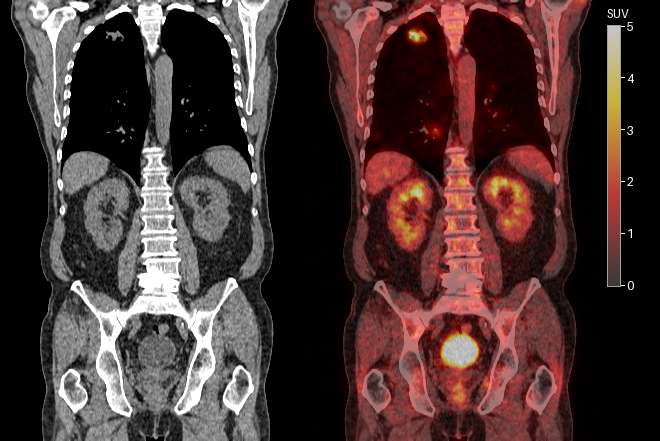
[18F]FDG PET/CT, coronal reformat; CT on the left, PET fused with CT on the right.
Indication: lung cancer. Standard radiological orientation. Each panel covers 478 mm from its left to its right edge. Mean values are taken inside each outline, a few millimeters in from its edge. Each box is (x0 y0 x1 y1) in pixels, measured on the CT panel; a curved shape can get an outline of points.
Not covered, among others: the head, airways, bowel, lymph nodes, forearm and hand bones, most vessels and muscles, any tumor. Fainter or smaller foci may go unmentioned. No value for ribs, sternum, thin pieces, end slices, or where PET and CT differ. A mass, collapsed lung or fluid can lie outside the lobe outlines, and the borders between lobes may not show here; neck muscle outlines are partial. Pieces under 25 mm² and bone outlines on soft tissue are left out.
The plane lies in the back part of the trunk.
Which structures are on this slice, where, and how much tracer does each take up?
Structures:
Urinary bladder: (139 336 176 363); peak above SUV 5, the top of the scale
Left kidney: (179 176 230 241); SUVmean 2.3
Right kidney: (84 178 128 250); SUVmean 2.3
Liver: (62 152 109 194); SUVmean 1.7
Left lower lobe: (170 68 250 175); SUVmean 0.4
Right lower lobe: (62 69 149 183); SUVmean 0.4
Left upper lobe: (160 9 233 78); SUVmean 0.3
Right upper lobe: (70 13 144 97); SUVmean 0.4
Spleen: (204 146 250 192); SUVmean 1.3
Aorta: (154 54 172 147); SUVmean 1.4
Left gluteus medius: (222 289 256 363); SUVmean 0.8
Right gluteus medius: (53 297 84 374); SUVmean 0.9
Left gluteus minimus: (213 321 226 363)
Right gluteus minimus: (81 317 98 367); SUVmean 1.0
Left psoas: (173 201 198 290); SUVmean 1.1
Left iliacus: (200 289 219 307); SUVmean 0.8
Right psoas: (118 214 140 288); SUVmean 0.9
Right iliacus: (87 291 114 309); SUVmean 0.8
Left ilium, acetabulum and ischium: outline 229,278 233,278 236,281 236,288 231,291 231,294 219,306 211,325 210,346 214,355 214,369 210,376 203,381 197,401 185,412 176,414 173,407 185,389 190,362 197,344 192,331 194,315 198,312 210,312 217,305 223,296 223,291; SUVmean 1.1
Right ilium, acetabulum and ischium: outline 75,280 81,283 84,294 100,312 108,313 114,310 117,313 120,329 114,338 114,352 120,368 123,395 131,407 130,416 124,416 113,410 107,399 106,385 96,372 96,355 100,346 99,323 96,315 82,301 82,298 73,290 70,290; SUVmean 1.1
Sacrum: (119 295 189 324); SUVmean 1.4
Left clavicle: (207 0 214 1)
Right clavicle: (69 2 87 10); SUVmean 0.8
Left femur: (223 366 252 414); SUVmean 0.6
Right femur: (59 370 86 412); SUVmean 0.5
Left humerus: (240 0 267 12); SUVmean 0.6
Right humerus: (30 0 48 20); SUVmean 0.4
Left scapula: (237 2 257 113) and (222 0 231 7); SUVmean 1.1
Right scapula: outline 68,4 75,9 75,14 72,20 64,22 59,28 54,51 54,98 59,114 59,125 56,125 54,121 52,47 46,30 41,24 52,9 62,8 and (34 0 37 3); SUVmean 1.0
Vertebrae (parts of 12 levels): (151 2 155 5) and (138 6 161 20) and (141 21 158 35) and (145 36 156 48) and (145 148 158 151) and (143 154 165 170) and (142 173 169 190) and (142 193 172 211) and (141 216 175 234) and (142 236 177 256) and (145 259 179 277) and (139 276 177 296); SUVmean 1.7
Right ribs: outline 124,4 127,6 128,10 122,10 121,12 113,14 109,18 105,18 108,13 111,13 115,9 118,9 120,6 123,6 and (135 19 138 23) and (84 26 93 33) and (73 43 79 52) and (68 60 72 68) and (65 75 70 83) and (63 90 69 98) and (63 107 69 117) and (61 128 66 140) and (57 150 61 162) and (57 180 61 190) and (59 206 62 215)
Left ribs: (167 2 193 10) and (162 17 164 23) and (208 17 219 23) and (225 36 230 40) and (231 49 236 57) and (234 64 239 72) and (235 81 240 91) and (236 98 241 106) and (240 118 246 130) and (248 144 252 155) and (251 173 255 185) and (253 208 256 215)
On PET there is increased uptake at (190 182 192 185), (190 188 192 192) and (200 180 202 183), in or next to the left kidney (brightest of these: peak SUV 4.3 in this picture). On PET there is increased uptake at (109 190 117 196), in or next to the right kidney (peak SUV 4.8 in this picture).
A focus of increased uptake lies in the right lung field, in or next to the right upper lobe, at (105 30 120 42); peak above SUV 5, the top of the scale.